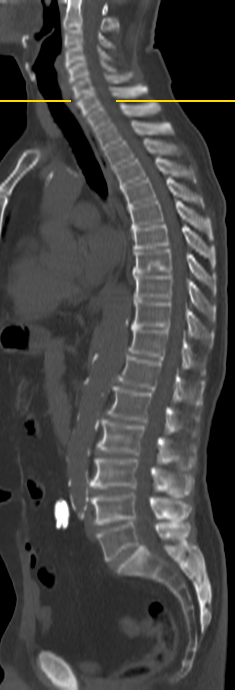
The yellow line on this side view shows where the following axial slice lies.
The line runs through the body of C7.
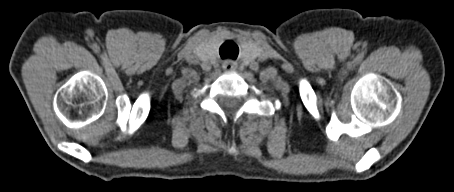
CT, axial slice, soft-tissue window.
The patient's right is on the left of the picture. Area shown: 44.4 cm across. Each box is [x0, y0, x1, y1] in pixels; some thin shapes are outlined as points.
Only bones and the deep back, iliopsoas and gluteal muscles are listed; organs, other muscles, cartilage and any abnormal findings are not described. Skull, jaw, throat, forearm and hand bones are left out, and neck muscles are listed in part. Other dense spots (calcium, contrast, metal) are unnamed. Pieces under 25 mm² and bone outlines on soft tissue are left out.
Labeled structures:
C7 vertebra: [210, 74, 247, 96] and [200, 100, 226, 121] and [191, 86, 207, 96] and [234, 106, 247, 121] and [253, 86, 261, 93]
Part of T1: [244, 99, 273, 115]
Left clavicle: [300, 79, 318, 117]
Right clavicle: [125, 93, 149, 135]
Left humerus: [351, 74, 401, 127]
Right humerus: [53, 70, 107, 128]
Left scapula: [326, 111, 372, 140] and [356, 148, 380, 171]
Right scapula: [114, 96, 131, 136] and [59, 142, 90, 161]
Left deep back muscles (part): [237, 117, 266, 150]
Right deep back muscles (part): [190, 114, 221, 145]